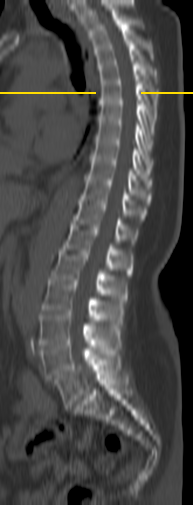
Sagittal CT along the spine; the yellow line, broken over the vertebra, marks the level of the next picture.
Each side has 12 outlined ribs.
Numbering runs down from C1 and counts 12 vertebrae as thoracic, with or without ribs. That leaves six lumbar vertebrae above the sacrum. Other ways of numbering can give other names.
The slice is at T6.
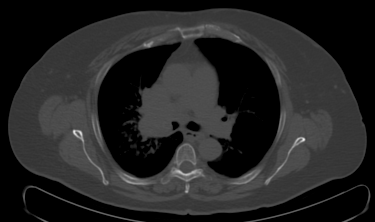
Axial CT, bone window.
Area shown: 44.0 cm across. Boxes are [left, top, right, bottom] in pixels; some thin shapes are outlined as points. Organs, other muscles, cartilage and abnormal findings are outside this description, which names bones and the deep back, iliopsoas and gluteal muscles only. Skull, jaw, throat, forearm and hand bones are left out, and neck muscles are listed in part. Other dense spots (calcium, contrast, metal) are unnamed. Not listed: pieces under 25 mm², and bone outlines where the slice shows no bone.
Part of T5: [185, 183, 189, 192]. The T6 vertebra is at [160, 168, 208, 183] and [175, 144, 196, 165]. The left 4th rib is at [267, 60, 280, 85]. The left 5th rib is at [277, 111, 285, 141]. The left 6th rib is at [231, 168, 260, 184]. Right 4th rib at [95, 62, 110, 84]. Right 5th rib at [92, 115, 103, 150]. Right 6th rib at [120, 172, 151, 184]. Sternum at [180, 25, 203, 38]. Left scapula at [265, 137, 304, 183]. Right scapula at outline 74,129 78,129 82,132 85,150 91,160 101,169 107,184 103,182 100,171 87,157 81,140 73,134. Left deep back muscles: [191, 179, 218, 193]. Right deep back muscles: [157, 179, 183, 192].